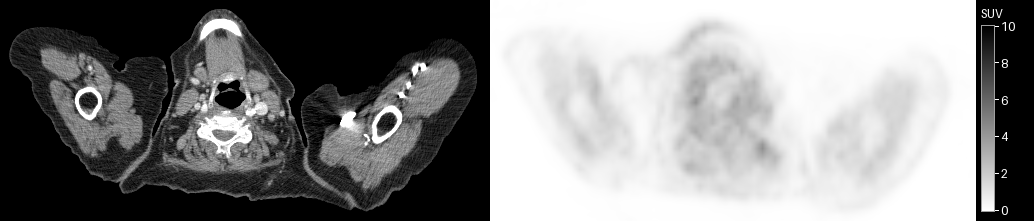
FDG PET/CT, axial view; CT on the left, PET in inverted gray scale on the right.
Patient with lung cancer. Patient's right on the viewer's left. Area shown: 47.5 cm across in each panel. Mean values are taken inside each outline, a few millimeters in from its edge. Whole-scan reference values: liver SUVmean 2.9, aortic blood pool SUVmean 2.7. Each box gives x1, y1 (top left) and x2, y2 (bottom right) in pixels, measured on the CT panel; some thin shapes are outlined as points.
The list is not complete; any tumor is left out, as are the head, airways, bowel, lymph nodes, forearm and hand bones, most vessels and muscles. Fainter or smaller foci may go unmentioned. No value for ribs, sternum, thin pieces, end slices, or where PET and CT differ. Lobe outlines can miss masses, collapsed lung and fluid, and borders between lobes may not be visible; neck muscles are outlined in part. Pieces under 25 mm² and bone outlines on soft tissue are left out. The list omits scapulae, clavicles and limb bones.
Level of the middle cervical spine.
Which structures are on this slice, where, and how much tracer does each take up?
Cervical vertebra: x1=196 y1=116 x2=251 y2=156